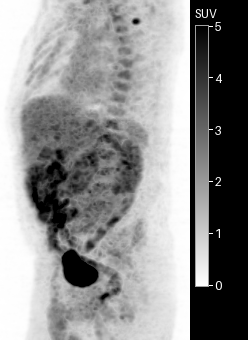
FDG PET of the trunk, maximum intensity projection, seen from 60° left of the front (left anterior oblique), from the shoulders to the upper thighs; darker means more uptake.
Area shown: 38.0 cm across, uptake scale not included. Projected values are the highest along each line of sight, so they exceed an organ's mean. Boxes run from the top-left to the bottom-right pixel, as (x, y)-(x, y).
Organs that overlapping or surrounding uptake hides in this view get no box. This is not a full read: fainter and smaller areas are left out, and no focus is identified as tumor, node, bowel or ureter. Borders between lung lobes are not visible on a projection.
The liver is at (18, 98)-(107, 190), around SUV 2.7 as projected. Left kidney, (106, 137)-(145, 201), peak above the display maximum of SUV 5. The right kidney is at (57, 143)-(103, 204), peak above the display maximum of SUV 5. The bladder is at (59, 248)-(100, 288), peak above the display maximum of SUV 5.
A focus of increased uptake lies in the left lung field, in or next to the upper lobe of the left lung, at (131, 17)-(140, 24); peak above the display maximum of SUV 5.
Further increased uptake at (68, 207)-(79, 219), (107, 216)-(118, 225), (99, 293)-(110, 301) and (51, 239)-(59, 249) (highest among them: peak above the display maximum of SUV 5) lies outside the named organs, though on this projection it may overlap them. There is also increased uptake at (28, 159)-(69, 222) and (54, 149)-(64, 160) on this projection (highest among them: peak above the display maximum of SUV 5).